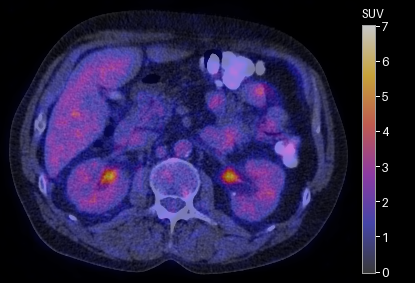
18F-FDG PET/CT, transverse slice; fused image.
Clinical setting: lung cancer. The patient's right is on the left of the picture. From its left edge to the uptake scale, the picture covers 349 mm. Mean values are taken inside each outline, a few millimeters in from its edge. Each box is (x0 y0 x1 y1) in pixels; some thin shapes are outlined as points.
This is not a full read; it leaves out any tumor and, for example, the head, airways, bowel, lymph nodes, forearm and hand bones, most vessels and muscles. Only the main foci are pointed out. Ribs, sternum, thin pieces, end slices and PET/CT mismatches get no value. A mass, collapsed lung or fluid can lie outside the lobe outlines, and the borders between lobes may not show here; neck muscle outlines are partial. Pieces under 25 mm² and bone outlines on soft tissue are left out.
The slice passes through the abdomen.
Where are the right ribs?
At (35 115 45 132) and (38 175 45 192).
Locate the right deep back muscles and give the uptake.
At (97 220 166 257); SUVmean about 0.8.
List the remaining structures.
Left psoas: (201 178 213 208)
Liver: (44 47 142 175) and (146 46 188 62); SUVmean about 2.2
Pancreas: (132 92 176 128); SUVmean about 1.6, below the liver
Left deep back muscles: (177 223 243 259); SUVmean about 0.8
Right psoas: (130 170 146 205); SUVmean about 1.3
Left kidney: (230 160 285 220); SUVmean about 2.3, similar to the liver
Vertebra: (149 158 209 232); SUVmean about 1.7
Left rib: (303 187 310 205)
Inferior vena cava: (130 130 156 149); SUVmean about 1.7, below the liver
Right kidney: (67 158 128 211); SUVmean about 2.3, similar to the liver
Aorta: (174 138 191 155); SUVmean about 2.2, similar to the liver
On PET there is increased uptake at (223 170 236 181), in or next to the left kidney (peak SUV 6.0 in this picture). Increased uptake in or close to the right kidney lies at (102 170 115 181); peak SUV 6.0 in this picture.